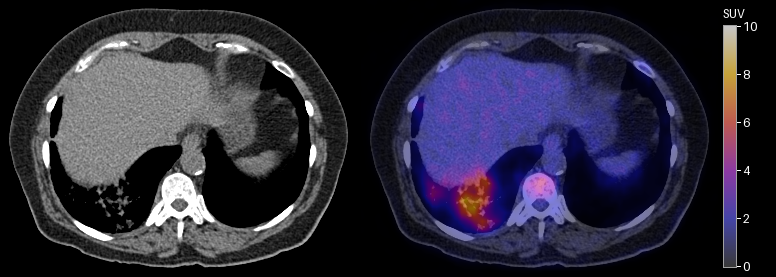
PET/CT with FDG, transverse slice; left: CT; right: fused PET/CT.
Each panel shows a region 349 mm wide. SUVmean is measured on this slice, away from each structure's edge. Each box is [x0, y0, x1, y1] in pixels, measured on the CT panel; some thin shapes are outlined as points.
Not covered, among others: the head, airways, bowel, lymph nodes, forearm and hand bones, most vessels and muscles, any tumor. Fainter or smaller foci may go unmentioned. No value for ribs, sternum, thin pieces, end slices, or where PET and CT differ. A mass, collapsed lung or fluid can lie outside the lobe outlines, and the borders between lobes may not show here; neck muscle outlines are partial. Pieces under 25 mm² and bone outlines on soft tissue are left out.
Lower chest and upper abdomen.
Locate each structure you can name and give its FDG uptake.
Outlined structures:
- Liver: [55, 53, 222, 185]; SUVmean about 2.1
- Left lower lobe: outline 292,82 308,116 308,166 302,188 297,197 276,215 254,225 229,225 210,211 204,198 207,168 204,150 209,148 212,139 215,148 228,159 247,186 265,186 283,175 301,146 301,115 297,102 280,86; SUVmean about 0.4, well below the liver
- Right lower lobe: outline 175,146 180,147 179,155 162,175 156,176 154,197 140,223 143,212 136,201 145,195 146,190 154,190 155,185 136,181 131,170 139,167 144,155 152,150 and outline 55,191 59,192 71,206 82,204 83,209 108,231 93,228 73,217 and [50, 144, 62, 176]; SUVmean about 1.1, below the liver
- Left upper lobe: [263, 64, 291, 85]
- Spleen: [235, 150, 279, 175]; SUVmean about 1.7, below the liver
- Stomach: [220, 93, 255, 152]; SUVmean about 1.5, below the liver
- Aorta: [180, 149, 205, 174]; SUVmean about 1.7, below the liver
- Inferior vena cava: [152, 130, 175, 146]; SUVmean about 1.4, below the liver
- Left deep back muscles: [184, 221, 239, 249]; SUVmean about 0.5
- Right deep back muscles: [127, 221, 175, 251]; SUVmean about 0.7
- Vertebrae (parts of two levels): [156, 173, 202, 225] and [178, 223, 182, 238]; SUVmean about 3.8
- Right ribs: [76, 58, 89, 71] and [47, 96, 55, 109] and [43, 139, 48, 165] and [146, 201, 162, 225] and [73, 219, 109, 240]
- Left ribs: [273, 61, 292, 77] and [306, 101, 312, 114] and [310, 144, 316, 165] and [197, 195, 214, 222] and [255, 204, 292, 229]
An area of increased uptake lies in the right lung field, in or next to the right lower lobe, covering [93, 169, 138, 231]; peak SUV 8.0 in this picture. Focal uptake in the lower chest or upper abdomen, right of the midline, at [69, 186, 77, 197]: peak SUV 4.5 in this picture.